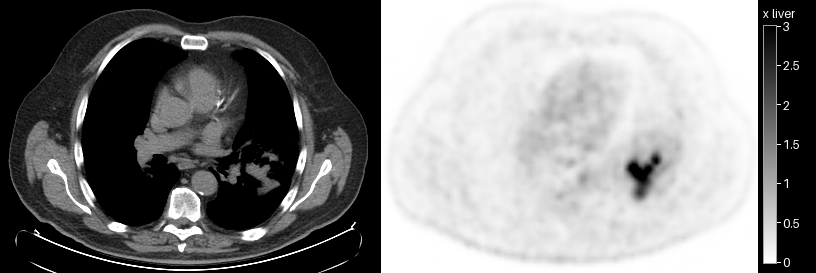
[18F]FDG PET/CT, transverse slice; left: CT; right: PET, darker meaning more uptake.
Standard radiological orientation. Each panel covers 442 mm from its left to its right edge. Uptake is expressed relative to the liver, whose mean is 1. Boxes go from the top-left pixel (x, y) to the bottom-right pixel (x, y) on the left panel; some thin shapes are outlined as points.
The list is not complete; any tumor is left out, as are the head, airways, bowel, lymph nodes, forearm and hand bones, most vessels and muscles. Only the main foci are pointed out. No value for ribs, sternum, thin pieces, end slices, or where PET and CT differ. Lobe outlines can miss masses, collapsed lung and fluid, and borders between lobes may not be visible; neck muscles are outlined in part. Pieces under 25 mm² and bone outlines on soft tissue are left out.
The slice passes through the chest.
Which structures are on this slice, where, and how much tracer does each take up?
[{"structure": "lower lobe of the left lung", "location": "(207, 182) to (288, 229)", "uptake": "about 0.3 x liver"}, {"structure": "lower lobe of the right lung", "location": "(88, 162) to (178, 224)", "uptake": "about 0.3 x liver"}, {"structure": "middle lobe of the right lung", "location": "(97, 135) to (135, 167)"}, {"structure": "upper lobe of the left lung", "location": "(234, 49) to (296, 147) and (220, 155) to (237, 165)", "uptake": "about 0.2 x liver"}, {"structure": "upper lobe of the right lung", "location": "(83, 39) to (186, 172)", "uptake": "about 0.2 x liver"}, {"structure": "right atrium", "location": "(157, 86) to (168, 103)"}, {"structure": "aorta", "location": "(161, 96) to (192, 125) and (191, 171) to (217, 195)", "uptake": "about 0.8 x liver"}, {"structure": "pulmonary trunk", "location": "(178, 67) to (218, 112)", "uptake": "about 0.7 x liver"}, {"structure": "pulmonary artery", "location": "(144, 132) to (185, 154)"}, {"structure": "left paraspinal muscles", "location": "(187, 237) to (222, 251)", "uptake": "about 0.3 x liver"}, {"structure": "right paraspinal muscles", "location": "(142, 234) to (177, 248)", "uptake": "about 0.3 x liver"}, {"structure": "left scapula", "location": "outline (326, 160) (330, 162) (330, 169) (315, 182) (311, 192) (290, 209) (309, 191) (322, 164)"}, {"structure": "right scapula", "location": "outline (51, 159) (57, 162) (65, 175) (67, 187) (72, 197) (87, 207) (90, 212) (85, 211) (70, 197) (63, 178) (50, 170) (48, 162)"}, {"structure": "sternum", "location": "(181, 35) to (207, 49)"}, {"structure": "vertebrae (parts of two levels)", "location": "(169, 188) to (199, 221) and (164, 225) to (201, 239) and (178, 243) to (184, 250)", "uptake": "about 0.6 x liver"}, {"structure": "right ribs", "location": "(98, 41) to (128, 73) and (77, 97) to (86, 127) and (75, 144) to (82, 166) and (81, 181) to (94, 206) and (109, 223) to (127, 231)"}, {"structure": "left ribs", "location": "(259, 51) to (283, 77) and (294, 101) to (301, 128) and (297, 151) to (305, 173) and (281, 190) to (296, 212) and (241, 228) to (265, 239)"}]
Increased uptake in the chest, left of the midline covers (244, 151) to (280, 199) (peak above the display maximum of 3 x liver).